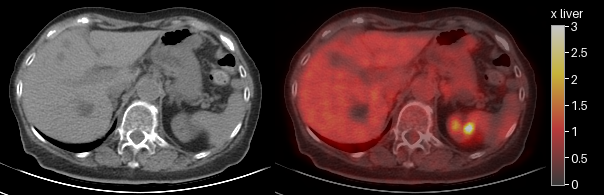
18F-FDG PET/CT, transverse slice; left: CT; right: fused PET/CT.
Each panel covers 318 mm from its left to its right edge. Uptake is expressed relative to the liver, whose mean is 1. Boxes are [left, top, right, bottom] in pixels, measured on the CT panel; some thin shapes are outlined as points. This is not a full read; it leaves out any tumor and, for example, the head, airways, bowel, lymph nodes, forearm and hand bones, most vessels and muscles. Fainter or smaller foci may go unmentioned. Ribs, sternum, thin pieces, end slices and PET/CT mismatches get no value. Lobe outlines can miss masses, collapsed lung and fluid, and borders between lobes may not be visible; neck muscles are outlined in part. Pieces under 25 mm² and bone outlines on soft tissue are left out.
Lower chest and upper abdomen.
Anatomy and uptake:
Left adrenal gland: [168, 89, 180, 104]
Right adrenal gland: [112, 96, 118, 109]
Left kidney: [171, 114, 194, 142]; mean uptake 1.3 times the liver's
Liver: [23, 30, 162, 142]; here 1.0 times the whole liver's mean
Right lower lobe: [54, 139, 100, 151]
Spleen: [191, 91, 243, 145]; mean uptake 0.6 times the liver's
Stomach: [151, 28, 200, 100]; mean uptake 0.7 times the liver's
Aorta: [136, 78, 161, 100]; mean uptake 0.8 times the liver's
Inferior vena cava: [107, 80, 130, 97]
Portal and splenic vein: [91, 70, 109, 77]
Left deep back muscles: [139, 150, 186, 170]; mean uptake 0.4 times the liver's
Right deep back muscles: [89, 148, 129, 165]; mean uptake 0.4 times the liver's
Vertebra: [118, 102, 156, 153]; mean uptake 0.7 times the liver's
Right ribs: [26, 54, 34, 65] and [17, 81, 21, 95] and [32, 128, 43, 141] and [76, 153, 87, 156]
Left ribs: [239, 66, 245, 77] and [245, 88, 249, 100] and [231, 123, 240, 137] and [154, 135, 167, 145] and [195, 152, 208, 158]
On PET there is increased uptake at [189, 123, 197, 133], in or next to the left kidney (peak above 3 times the liver's mean, the top of the scale).